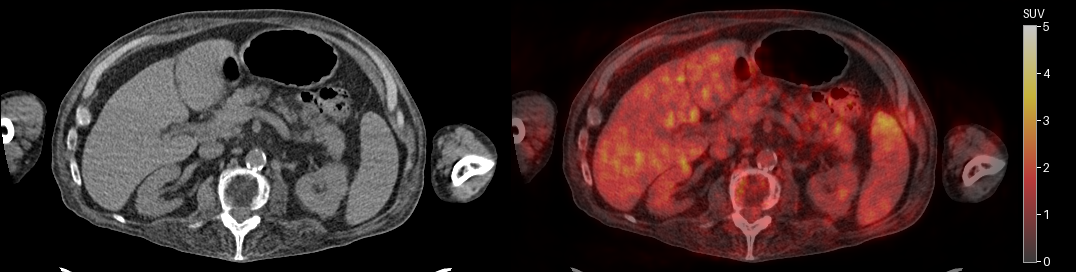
FDG PET/CT, axial view; CT on the left, PET fused with CT on the right.
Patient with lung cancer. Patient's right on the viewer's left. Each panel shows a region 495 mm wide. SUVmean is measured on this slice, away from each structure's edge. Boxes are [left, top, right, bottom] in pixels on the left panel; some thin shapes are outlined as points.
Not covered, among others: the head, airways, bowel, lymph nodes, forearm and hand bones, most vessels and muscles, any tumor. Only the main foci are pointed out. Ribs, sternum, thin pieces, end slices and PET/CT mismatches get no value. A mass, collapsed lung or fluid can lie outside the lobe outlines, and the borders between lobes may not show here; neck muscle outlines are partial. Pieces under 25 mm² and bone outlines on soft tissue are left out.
The slice passes through the abdomen.
Structures:
Left kidney: [295, 164, 347, 216]; SUVmean 1.3
Right kidney: [137, 164, 183, 216]; SUVmean 1.6
Liver: [81, 40, 234, 211]; SUVmean 1.8
Pancreas: outline 278,95 291,109 305,110 312,117 322,115 328,123 336,124 344,135 345,144 339,159 326,152 326,147 315,139 317,137 307,123 299,117 289,122 271,105 and [218, 84, 270, 117] and [218, 124, 237, 137]; SUVmean 1.5
Spleen: [345, 112, 397, 225]; SUVmean 1.7
Stomach: [224, 29, 339, 88]; SUVmean 0.1
Aorta: [246, 149, 265, 168]; SUVmean 1.3
Inferior vena cava: [198, 140, 223, 157]; SUVmean 1.4
Portal and splenic vein: outline 248,106 274,113 287,126 290,139 284,139 273,125 259,117 251,117 242,123 226,123 217,134 208,131 171,134 174,129 231,115; SUVmean 1.2
Left deep back muscles: [246, 227, 310, 257]; SUVmean 0.6
Right deep back muscles: [183, 227, 233, 256]; SUVmean 0.6
Left psoas: [272, 178, 285, 213]; SUVmean 0.8
Right psoas: [197, 181, 213, 211]; SUVmean 0.7
Left humerus: [452, 155, 492, 185]; SUVmean 0.6
Right humerus: [0, 118, 13, 142]; SUVmean 0.5
Vertebra: [217, 169, 268, 259] and [189, 221, 202, 226]; SUVmean 1.5
Right ribs: [77, 115, 82, 123] and [67, 137, 71, 148] and [71, 163, 80, 185] and [114, 215, 125, 222]